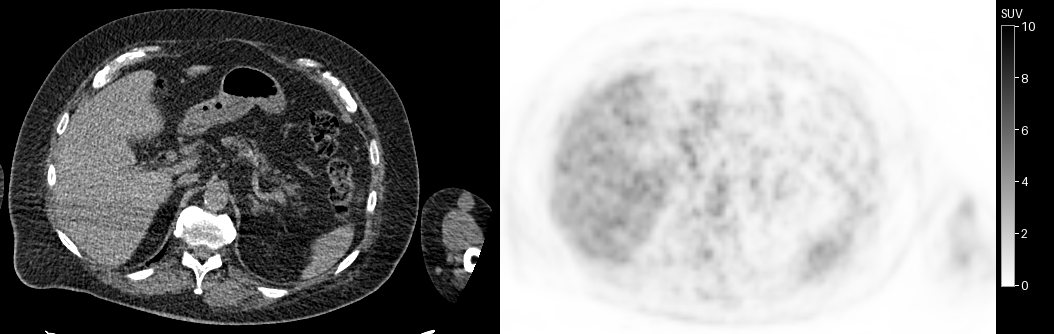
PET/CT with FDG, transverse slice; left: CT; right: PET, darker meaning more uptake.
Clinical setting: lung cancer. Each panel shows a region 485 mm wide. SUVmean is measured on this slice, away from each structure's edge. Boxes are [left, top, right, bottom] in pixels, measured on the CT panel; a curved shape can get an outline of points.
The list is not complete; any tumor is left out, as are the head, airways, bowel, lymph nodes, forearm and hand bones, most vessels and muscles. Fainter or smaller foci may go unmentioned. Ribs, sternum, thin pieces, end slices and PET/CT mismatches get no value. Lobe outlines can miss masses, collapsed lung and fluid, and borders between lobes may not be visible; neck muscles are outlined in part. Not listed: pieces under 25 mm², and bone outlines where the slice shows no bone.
Abdomen.
Left adrenal: [247, 193, 266, 213]. Right adrenal: [170, 184, 178, 193]. Liver [55, 70, 197, 266] and [187, 65, 207, 75] and [185, 147, 192, 153]: mean SUV 2.9. The pancreas is at outline 235,133 255,139 271,166 281,174 287,174 287,182 300,185 300,197 288,195 281,184 273,180 271,170 264,172 259,169 258,161 239,157 235,150 222,144 221,138 225,134 231,136, mean SUV 1.4. Spleen, [302, 225, 352, 278], mean SUV 2.5. Stomach with its contents, [181, 65, 284, 133], mean SUV 1.2. Aorta [204, 182, 227, 210]: mean SUV 2.7. The IVC is at [178, 173, 198, 184]. Portal or splenic vein at [165, 151, 177, 164] and [272, 188, 283, 201]. The left paraspinal muscles are at [205, 273, 255, 306], mean SUV 1.0. Right paraspinal muscles, [139, 265, 192, 292], mean SUV 0.8. Left humerus, [463, 247, 479, 270], mean SUV 1.5. The vertebrae (parts of two levels) are at [182, 207, 232, 241] and [177, 224, 181, 233] and [182, 251, 191, 263] and [208, 253, 220, 264] and outline 190,258 201,265 207,262 218,264 204,273 200,282 201,292 195,292 198,284 195,270 184,264. Right ribs at [95, 74, 103, 86] and [58, 113, 67, 132] and [48, 165, 54, 183] and [58, 231, 80, 255] and [127, 270, 150, 278]. The left ribs are at [370, 139, 378, 163] and [369, 191, 375, 209] and [336, 250, 358, 272] and [259, 288, 286, 297].